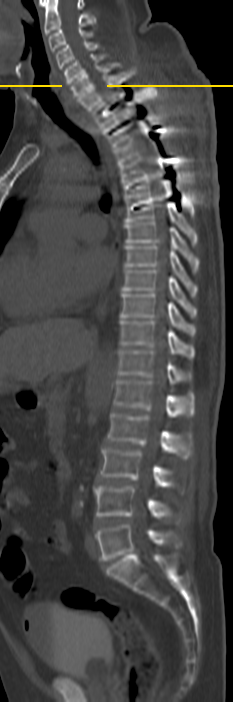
The yellow line on this side view shows where the following axial slice lies.
The line crosses the C6 vertebral body.
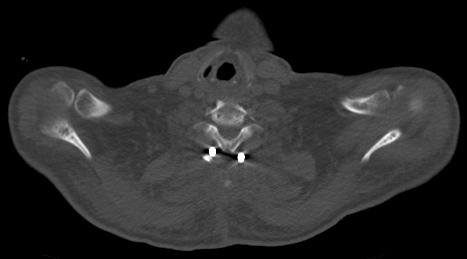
Axial CT, bone window.
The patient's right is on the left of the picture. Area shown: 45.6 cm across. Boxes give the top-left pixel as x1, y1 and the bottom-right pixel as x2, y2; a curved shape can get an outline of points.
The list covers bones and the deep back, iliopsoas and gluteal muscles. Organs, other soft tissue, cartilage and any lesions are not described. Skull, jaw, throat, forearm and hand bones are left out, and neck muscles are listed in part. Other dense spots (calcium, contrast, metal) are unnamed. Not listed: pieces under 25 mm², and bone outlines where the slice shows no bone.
[{"structure": "C6", "location": "x1=205 y1=101 x2=253 y2=123"}, {"structure": "part of C7", "location": "outline 199,121 213,124 219,134 227,139 235,138 242,127 253,123 261,129 253,131 231,152 220,148 216,139 203,129 194,128"}, {"structure": "left clavicle", "location": "x1=340 y1=92 x2=388 y2=114"}, {"structure": "right clavicle", "location": "x1=74 y1=90 x2=112 y2=117"}, {"structure": "left humerus", "location": "x1=406 y1=91 x2=424 y2=118"}, {"structure": "left scapula", "location": "outline 400,87 411,91 405,107 416,121 401,122 398,127 405,133 375,150 362,162 372,145 397,121 394,94"}, {"structure": "right scapula", "location": "x1=43 y1=83 x2=91 y2=159"}, {"structure": "left paraspinal muscles (part)", "location": "x1=233 y1=163 x2=266 y2=201"}, {"structure": "right paraspinal muscles (part)", "location": "x1=183 y1=159 x2=220 y2=201"}]